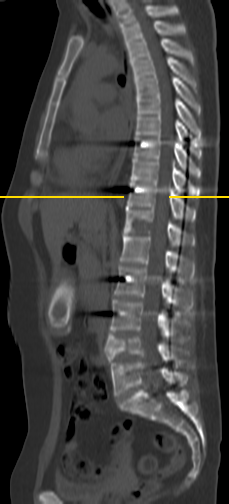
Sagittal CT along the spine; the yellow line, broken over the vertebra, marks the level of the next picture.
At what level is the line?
The line crosses the T11 vertebral body.
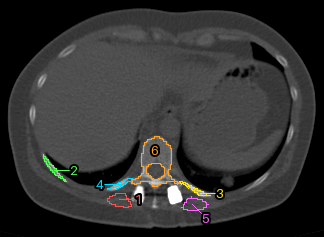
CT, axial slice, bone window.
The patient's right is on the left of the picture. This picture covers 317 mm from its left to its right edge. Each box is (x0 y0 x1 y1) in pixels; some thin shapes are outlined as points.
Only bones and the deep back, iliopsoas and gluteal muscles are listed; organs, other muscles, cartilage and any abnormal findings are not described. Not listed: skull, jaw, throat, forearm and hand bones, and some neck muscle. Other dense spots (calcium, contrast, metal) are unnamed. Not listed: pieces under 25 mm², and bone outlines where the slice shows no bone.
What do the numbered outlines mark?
1: right deep back muscles
2: right 10th rib
3: left 11th rib
4: right 11th rib
5: left deep back muscles
6: T11 vertebra
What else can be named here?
Part of T10: (152 199 156 207)
Left 7th rib: (277 56 287 66)
Left 8th rib: (291 87 296 101)
Left 9th rib: (286 125 293 144)
Left 10th rib: (244 173 268 190)
Right 7th rib: (58 45 74 57)
Right 8th rib: (38 74 45 87)
Right 9th rib: (30 105 34 124)